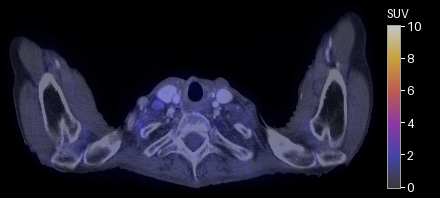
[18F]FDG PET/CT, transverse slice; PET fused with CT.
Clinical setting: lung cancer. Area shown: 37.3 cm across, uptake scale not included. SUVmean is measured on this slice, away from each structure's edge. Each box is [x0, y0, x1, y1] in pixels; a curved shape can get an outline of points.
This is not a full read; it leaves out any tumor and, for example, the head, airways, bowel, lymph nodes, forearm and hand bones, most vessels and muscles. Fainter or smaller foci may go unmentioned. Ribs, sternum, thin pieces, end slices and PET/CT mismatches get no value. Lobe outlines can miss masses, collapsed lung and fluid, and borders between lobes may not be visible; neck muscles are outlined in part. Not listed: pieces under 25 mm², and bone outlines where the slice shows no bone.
The slice passes through the thoracic inlet.
Anatomy and uptake:
- Left paraspinal muscles: [199, 158, 221, 178]; mean SUV 0.9
- Right paraspinal muscles: [164, 156, 189, 177]; mean SUV 0.9
- Left clavicle: [267, 128, 315, 166]; mean SUV 0.6
- Right clavicle: [83, 132, 120, 162]; mean SUV 0.7
- Left humerus: [310, 69, 346, 148]; mean SUV 0.3
- Right humerus: [38, 72, 80, 151]; mean SUV 0.4
- Left scapula: [316, 148, 343, 165]
- Right scapula: [53, 144, 82, 167]
- Vertebrae (parts of two levels): [178, 111, 209, 132] and outline 182,133 181,141 190,151 201,147 205,140 201,133 204,133 209,143 221,153 207,153 197,162 194,172 192,162 180,152 158,155 161,148 174,142; mean SUV 1.1
- Right ribs: [141, 124, 157, 137] and [144, 127, 177, 155]
- Left ribs: [235, 124, 251, 137] and outline 214,126 228,141 249,151 251,157 239,158 224,145 216,143 210,137 210,131